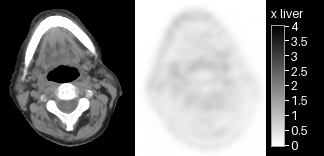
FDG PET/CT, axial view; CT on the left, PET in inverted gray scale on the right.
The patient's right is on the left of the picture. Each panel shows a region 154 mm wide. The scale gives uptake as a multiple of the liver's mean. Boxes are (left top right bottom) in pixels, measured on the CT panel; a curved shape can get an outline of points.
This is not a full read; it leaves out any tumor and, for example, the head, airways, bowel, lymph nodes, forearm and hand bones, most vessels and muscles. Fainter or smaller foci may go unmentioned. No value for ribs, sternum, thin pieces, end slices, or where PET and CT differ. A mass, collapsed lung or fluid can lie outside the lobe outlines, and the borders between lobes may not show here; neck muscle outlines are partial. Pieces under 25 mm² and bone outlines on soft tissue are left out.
Level of the upper cervical spine.
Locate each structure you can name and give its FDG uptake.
Cervical vertebrae (parts of two levels): (58 84 76 98) and outline 80,101 86,102 87,108 77,117 70,130 67,130 66,124 47,108 54,104 59,111 69,114 76,109 and (47 101 53 106)